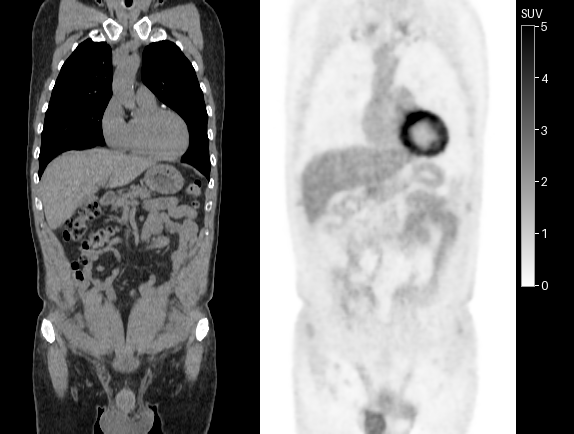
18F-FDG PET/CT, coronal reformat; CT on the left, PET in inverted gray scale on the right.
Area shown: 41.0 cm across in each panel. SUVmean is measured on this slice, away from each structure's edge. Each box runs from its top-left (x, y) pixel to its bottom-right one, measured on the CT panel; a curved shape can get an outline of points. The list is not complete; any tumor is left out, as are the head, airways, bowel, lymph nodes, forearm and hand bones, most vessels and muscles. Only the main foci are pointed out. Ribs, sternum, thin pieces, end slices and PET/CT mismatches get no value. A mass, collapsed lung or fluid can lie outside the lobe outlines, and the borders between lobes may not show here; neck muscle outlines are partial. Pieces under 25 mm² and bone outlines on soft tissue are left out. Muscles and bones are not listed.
The plane lies in the front part of the trunk.
On this slice:
Gallbladder: (77, 196) to (95, 207)
Liver: (40, 149) to (153, 228); SUVmean 1.8
Left lower lobe: (195, 166) to (209, 179)
Right lower lobe: (38, 164) to (45, 177) and (77, 147) to (89, 148)
Right middle lobe: (39, 100) to (107, 165); SUVmean 0.3
Left upper lobe: (140, 40) to (209, 169); SUVmean 0.3
Right upper lobe: (49, 38) to (111, 106); SUVmean 0.3
Pancreas: (112, 185) to (151, 209); SUVmean 1.1
Stomach: (144, 163) to (182, 193); SUVmean 1.1
Left thyroid lobe: (128, 9) to (137, 18)
Right thyroid lobe: (116, 10) to (127, 20)
Myocardium: outline (156, 108) (169, 108) (180, 115) (186, 122) (189, 131) (189, 146) (182, 155) (176, 158) (160, 158) (152, 155) (144, 148) (141, 142) (141, 122) (145, 115); SUVmean 4.6
Right atrium: (101, 100) to (129, 149); SUVmean 1.4
Left ventricle: (151, 114) to (183, 153); SUVmean 2.6
Right ventricle: (127, 101) to (156, 153); SUVmean 1.6
Aorta: (112, 56) to (139, 107); SUVmean 1.5
Portal and splenic vein: (100, 180) to (107, 184)
Pulmonary artery: (135, 86) to (154, 102); SUVmean 1.5